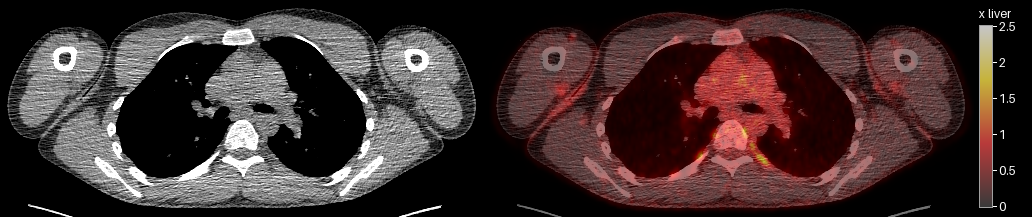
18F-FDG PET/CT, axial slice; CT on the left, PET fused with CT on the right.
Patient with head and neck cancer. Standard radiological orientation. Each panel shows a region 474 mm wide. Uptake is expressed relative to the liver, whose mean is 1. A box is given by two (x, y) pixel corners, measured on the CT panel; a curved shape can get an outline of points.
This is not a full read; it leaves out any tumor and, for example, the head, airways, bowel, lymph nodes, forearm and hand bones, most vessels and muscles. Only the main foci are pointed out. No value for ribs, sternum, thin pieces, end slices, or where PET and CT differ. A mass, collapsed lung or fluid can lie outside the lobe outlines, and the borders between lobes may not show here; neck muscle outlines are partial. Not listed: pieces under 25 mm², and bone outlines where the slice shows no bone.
The slice passes through the chest.
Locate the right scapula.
Outline (97, 157) (109, 164) (139, 195) (132, 193) (119, 180) (108, 176) (97, 165) (95, 161).
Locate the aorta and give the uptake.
At (226, 58)-(251, 88) and (255, 115)-(277, 135); about 0.8 x liver.
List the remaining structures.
Pulmonary artery: (224, 60)-(294, 121); about 0.8 x liver
Right humerus: (53, 47)-(76, 71); about 0.2 x liver
Left humerus: (404, 48)-(428, 71); about 0.2 x liver
Sternum: (224, 29)-(253, 44)
Lower lobe of the left lung: (267, 125)-(354, 177); about 0.3 x liver
Upper lobe of the left lung: (260, 39)-(363, 147); about 0.2 x liver
Left paraspinal muscles: (248, 165)-(283, 193); about 0.3 x liver
Right paraspinal muscles: (201, 165)-(238, 192); about 0.3 x liver
Left ribs: (298, 36)-(323, 53) and (358, 89)-(365, 101) and (367, 119)-(372, 129) and (361, 141)-(369, 155) and (331, 168)-(349, 183)
Upper lobe of the right lung: (115, 46)-(234, 138); about 0.2 x liver
Left scapula: outline (379, 156) (382, 157) (382, 160) (375, 169) (366, 177) (356, 181) (344, 194) (340, 194) (352, 178)
Lower lobe of the right lung: (120, 119)-(228, 177); about 0.3 x liver
Right ribs: (161, 43)-(179, 58) and (114, 97)-(122, 108) and (108, 123)-(114, 135) and (113, 143)-(120, 156) and (182, 154)-(215, 181) and (130, 168)-(148, 183)
Vertebra: (225, 120)-(257, 149) and (223, 157)-(262, 174); about 0.8 x liver